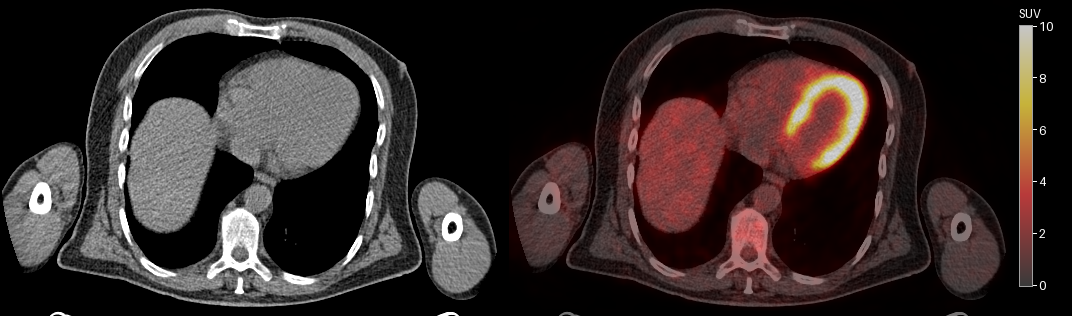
FDG PET/CT, axial view; CT on the left, PET fused with CT on the right.
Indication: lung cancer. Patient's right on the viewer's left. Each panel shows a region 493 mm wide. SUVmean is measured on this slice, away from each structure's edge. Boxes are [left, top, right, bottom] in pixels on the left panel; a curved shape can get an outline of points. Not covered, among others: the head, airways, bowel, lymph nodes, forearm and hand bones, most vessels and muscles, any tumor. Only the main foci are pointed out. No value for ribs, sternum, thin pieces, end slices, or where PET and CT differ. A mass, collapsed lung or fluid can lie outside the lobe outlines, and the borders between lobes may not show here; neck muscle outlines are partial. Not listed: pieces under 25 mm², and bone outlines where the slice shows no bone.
Lower chest and upper abdomen.
The liver is at [127, 99, 216, 230], SUVmean 2.1. The left lower lobe is at [264, 163, 368, 275], SUVmean 0.5. The right lower lobe is at outline 218,152 233,155 250,168 250,184 241,188 220,209 216,239 207,255 183,267 155,264 141,250 129,227 126,194 131,216 141,226 158,234 179,231 195,216, SUVmean 0.6. Right middle lobe [132, 34, 277, 128]: SUVmean 0.2. Left upper lobe outline 288,42 313,43 336,49 370,80 376,97 377,130 368,164 329,165 348,145 360,121 361,95 357,85 336,68 284,50 281,45: SUVmean 0.4. Myocardium outline 328,72 344,75 356,89 359,107 353,127 327,164 316,170 292,170 289,165 316,159 334,141 348,114 348,91 334,81 315,88 280,132 276,147 272,128 295,92: SUVmean 9.1. Left atrium: [275, 151, 288, 165]. The right atrium is at [217, 97, 271, 161], SUVmean 1.4. The left ventricle is at [277, 82, 348, 164], SUVmean 3.5. The right ventricle is at [232, 57, 327, 128], SUVmean 1.9. The aorta is at [244, 185, 271, 211], SUVmean 1.4. Inferior vena cava at [229, 143, 260, 165]. Left deep back muscles, [244, 272, 291, 293], SUVmean 0.8. Right deep back muscles, [186, 271, 234, 290], SUVmean 0.7. Left humerus, [442, 212, 462, 241], SUVmean 0.4. The right humerus is at [29, 182, 50, 214], SUVmean 0.7. The sternum is at [238, 23, 280, 38]. The vertebrae (parts of two levels) are at [208, 210, 271, 279] and [235, 277, 242, 293], SUVmean 2.5. Right ribs: [135, 45, 160, 77] and [124, 99, 131, 119] and [120, 129, 128, 150] and [120, 165, 123, 187] and [120, 209, 131, 244] and [141, 259, 176, 276]. The left ribs are at [372, 77, 384, 108] and [377, 126, 384, 145] and [369, 155, 376, 178] and [366, 191, 373, 218] and [343, 235, 360, 264] and [283, 272, 313, 284].